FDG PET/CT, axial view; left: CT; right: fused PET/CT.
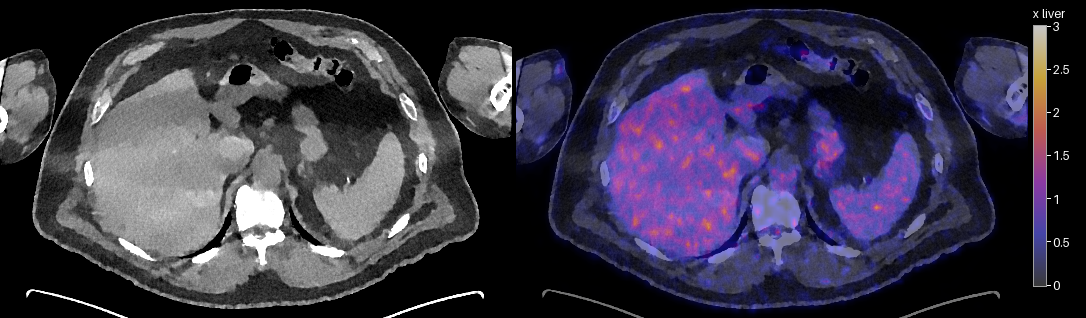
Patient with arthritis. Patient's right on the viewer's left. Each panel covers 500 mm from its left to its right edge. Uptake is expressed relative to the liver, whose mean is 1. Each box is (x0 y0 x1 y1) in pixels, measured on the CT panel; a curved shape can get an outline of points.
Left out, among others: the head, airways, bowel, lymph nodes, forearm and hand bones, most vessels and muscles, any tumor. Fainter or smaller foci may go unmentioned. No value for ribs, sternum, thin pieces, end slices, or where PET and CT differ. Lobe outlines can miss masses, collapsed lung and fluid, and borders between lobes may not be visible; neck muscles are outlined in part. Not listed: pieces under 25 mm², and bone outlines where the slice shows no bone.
Lower chest and upper abdomen.
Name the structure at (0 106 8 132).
Right humerus.
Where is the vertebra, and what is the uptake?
At (235 185 283 229) and outline 280,231 283,234 282,240 265,247 263,251 265,263 260,264 257,248 244,244 244,237 253,236 260,241 266,234 276,236 281,233; mean uptake 0.4 times the liver's.
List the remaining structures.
Left humerus: (491 67 511 111); mean uptake 0.3 times the liver's
Portal and splenic vein: (198 132 218 143)
Left ribs: (400 97 416 119) and (420 153 425 170) and (389 214 408 236) and (312 247 346 256)
Right ribs: (92 102 108 123) and (84 162 93 184) and (118 237 151 260) and (191 248 217 263)
Right deep back muscles: (180 248 256 289); mean uptake 0.3 times the liver's
Inferior vena cava: (224 156 246 172); mean uptake 0.7 times the liver's
Stomach: (215 61 286 105) and (293 104 326 160); mean uptake 0.3 times the liver's
Left lower lobe: (292 213 315 241)
Liver: (93 69 254 255); mean uptake on this slice 1.0 times the whole liver's mean
Left deep back muscles: (268 244 340 284); mean uptake 0.3 times the liver's
Right lower lobe: (206 216 229 249)
Spleen: (313 133 404 241); mean uptake 0.8 times the liver's
Aorta: (252 161 281 188); mean uptake 0.8 times the liver's